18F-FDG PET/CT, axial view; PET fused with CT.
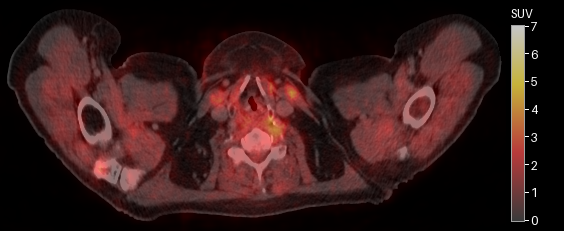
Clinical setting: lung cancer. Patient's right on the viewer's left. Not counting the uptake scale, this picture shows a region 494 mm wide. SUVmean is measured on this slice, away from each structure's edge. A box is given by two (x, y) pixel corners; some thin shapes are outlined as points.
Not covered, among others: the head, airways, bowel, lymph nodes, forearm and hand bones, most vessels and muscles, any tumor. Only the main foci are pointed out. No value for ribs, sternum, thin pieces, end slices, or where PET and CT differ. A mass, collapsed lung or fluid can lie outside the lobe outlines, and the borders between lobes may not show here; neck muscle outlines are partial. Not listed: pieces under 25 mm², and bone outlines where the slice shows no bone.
Middle of the neck.
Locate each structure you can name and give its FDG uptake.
The left deep back muscles (part) are at (268, 162)-(293, 189), SUVmean 1.3. Right deep back muscles (part), (223, 170)-(248, 189), SUVmean 1.4. Right clavicle: (120, 168)-(145, 189). The left humerus is at (403, 86)-(434, 128), SUVmean 1.3. The right humerus is at (78, 96)-(111, 144), SUVmean 0.5. The left scapula is at (397, 147)-(408, 158). The right scapula is at (93, 157)-(121, 183), SUVmean 1.5. Cervical vertebrae (parts of two levels), (243, 128)-(270, 149) and (242, 139)-(250, 149) and outline (278, 145) (285, 145) (284, 155) (281, 158) (271, 158) (259, 177) (251, 164) (242, 160) (235, 163) (228, 153) (231, 147) (239, 148) (254, 164) (261, 164) (272, 148), SUVmean 1.5.
There is a focus of increased uptake in the middle of the neck, left of the midline, next to the spine (peak SUV 3.9 in this picture), at (265, 115)-(281, 136).